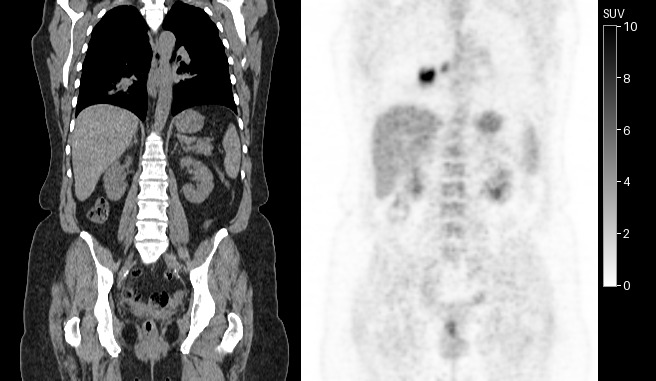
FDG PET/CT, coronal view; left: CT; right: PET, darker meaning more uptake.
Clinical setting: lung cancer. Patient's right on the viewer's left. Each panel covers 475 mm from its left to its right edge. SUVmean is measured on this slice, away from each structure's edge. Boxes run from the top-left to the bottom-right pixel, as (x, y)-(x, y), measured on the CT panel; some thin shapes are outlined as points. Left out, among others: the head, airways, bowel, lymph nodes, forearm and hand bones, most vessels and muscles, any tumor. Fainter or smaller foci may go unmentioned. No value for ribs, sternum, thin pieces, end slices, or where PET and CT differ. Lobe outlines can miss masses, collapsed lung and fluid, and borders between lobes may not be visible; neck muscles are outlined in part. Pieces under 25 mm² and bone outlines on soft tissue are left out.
The plane lies in the middle of the trunk.
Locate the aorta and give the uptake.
At (154, 32)-(175, 130); SUVmean 1.9, below the liver.
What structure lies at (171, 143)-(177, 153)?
Left adrenal gland.
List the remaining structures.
Right gluteus medius: (63, 238)-(91, 311); SUVmean 1.1
Left lower lobe: (171, 36)-(236, 115); SUVmean 0.6, well below the liver
Right lower lobe: (76, 43)-(151, 121); SUVmean 0.6, well below the liver
Stomach: (175, 109)-(203, 132); SUVmean 3.9, above the liver
Right upper lobe: (86, 6)-(147, 53); SUVmean 0.7, well below the liver
Left ribs: (164, 8)-(166, 12) and (204, 8)-(210, 14) and (216, 23)-(221, 31) and (223, 39)-(228, 48) and (229, 56)-(231, 63) and (230, 75)-(234, 83) and (233, 94)-(238, 104) and (239, 118)-(242, 129) and (243, 145)-(245, 153) and (241, 171)-(243, 177)
Left gluteus medius: (213, 236)-(245, 312); SUVmean 1.1
Pulmonary artery: (180, 49)-(188, 61)
Right scapula: outline (57, 0) (67, 0) (67, 5) (70, 9) (81, 11) (82, 13) (72, 28) (72, 52) (67, 69) (66, 85) (63, 82) (63, 68) (70, 50) (72, 23) (69, 15) (60, 7); SUVmean 1.1
Right adrenal gland: (128, 131)-(136, 147)
Left scapula: outline (217, 0) (242, 0) (240, 14) (242, 15) (243, 23) (243, 42) (241, 42) (238, 35) (230, 9) and (241, 58)-(243, 65); SUVmean 1.2
Left gluteus maximus: (244, 302)-(249, 320)
Right kidney: (103, 161)-(125, 200) and (125, 156)-(132, 166); SUVmean 3.4, similar to the liver
Right ribs: (141, 8)-(144, 14) and (98, 9)-(104, 16) and (87, 26)-(91, 35) and (82, 43)-(86, 52) and (77, 62)-(81, 70) and (75, 79)-(78, 87) and (72, 98)-(76, 106) and (70, 120)-(73, 130) and (66, 146)-(69, 155) and (68, 171)-(69, 175)
Left upper lobe: (163, 2)-(219, 40); SUVmean 0.6, well below the liver
Right iliacus: (93, 238)-(116, 267); SUVmean 1.2
Right gluteus minimus: (92, 278)-(96, 292)
Left kidney: (180, 156)-(212, 202); SUVmean 3.4, similar to the liver
Liver: (71, 105)-(137, 200); SUVmean 3.2
Left gluteus minimus: outline (210, 276) (212, 276) (218, 294) (223, 298) (224, 303) (226, 304) (224, 309) (220, 307) (213, 296)
Spleen: (222, 124)-(240, 177); SUVmean 2.6, below the liver
Left psoas: (168, 171)-(187, 256); SUVmean 1.3
Right gluteus maximus: (53, 283)-(61, 324)
Right femur: (65, 317)-(80, 346); SUVmean 0.8
Right hip bone: outline (81, 231) (85, 231) (90, 236) (97, 260) (103, 267) (108, 268) (112, 274) (112, 281) (106, 293) (106, 299) (111, 313) (113, 339) (119, 349) (116, 356) (109, 354) (98, 337) (98, 319) (95, 314) (98, 299) (98, 270) (90, 248) (81, 235); SUVmean 1.4
Right psoas: (119, 171)-(138, 243); SUVmean 1.2
Vertebrae (parts of 10 levels): (142, 0)-(163, 8) and (145, 11)-(162, 22) and (148, 23)-(158, 31) and (147, 131)-(158, 140) and (143, 143)-(163, 159) and (140, 161)-(166, 177) and (138, 182)-(166, 198) and (137, 201)-(166, 219) and (135, 221)-(165, 239) and (135, 242)-(163, 262); SUVmean 2.8
Left femur: (218, 313)-(242, 352); SUVmean 1.1
Pancreas: (192, 141)-(210, 155) and (181, 137)-(193, 144); SUVmean 1.7, below the liver
Left iliacus: (189, 240)-(210, 267); SUVmean 1.1
Left ilium, acetabulum and ischium: outline (219, 229) (224, 229) (226, 234) (210, 255) (206, 268) (206, 286) (213, 304) (212, 316) (191, 342) (187, 354) (183, 354) (180, 350) (180, 345) (189, 333) (192, 304) (194, 303) (194, 287) (190, 279) (190, 272) (192, 268) (201, 265) (208, 256) (213, 247) (214, 236); SUVmean 1.3
Left iliac vein: (164, 253)-(179, 269)
Increased uptake in or close to the left kidney lies at (189, 188)-(199, 198); peak SUV 6.3 in this picture. Increased uptake in or close to the right kidney lies at (113, 186)-(116, 192); peak SUV 5.3 in this picture.
Focal uptake in the right lung field, at (117, 68)-(133, 83): peak above SUV 10, the top of the scale. There is a focus of increased uptake in the chest, near the midline (peak SUV 5.5 in this picture), at (141, 64)-(145, 70).
There is also increased uptake at (148, 323)-(152, 333) (peak SUV 5.7 in this picture), outside the named organs.